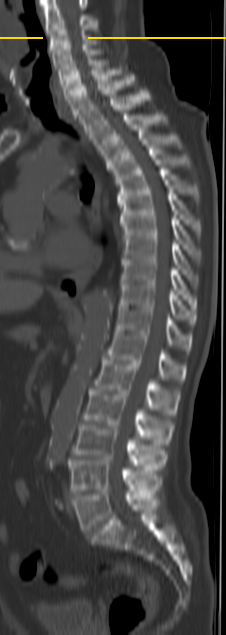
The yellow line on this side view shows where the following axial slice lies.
The slice is at C3.
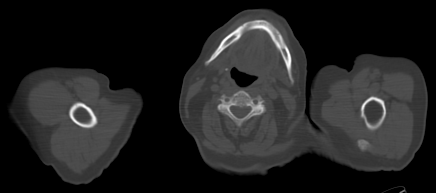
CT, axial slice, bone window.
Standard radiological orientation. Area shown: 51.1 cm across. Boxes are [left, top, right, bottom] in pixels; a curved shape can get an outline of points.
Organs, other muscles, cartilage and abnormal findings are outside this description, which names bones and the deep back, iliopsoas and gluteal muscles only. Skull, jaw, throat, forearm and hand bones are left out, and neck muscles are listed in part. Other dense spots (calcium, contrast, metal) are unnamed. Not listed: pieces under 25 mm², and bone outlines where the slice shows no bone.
C3 at [218, 91, 264, 126]. Left humerus at [361, 96, 385, 130]. The right humerus is at [69, 102, 97, 128]. The left scapula is at [359, 140, 368, 147].